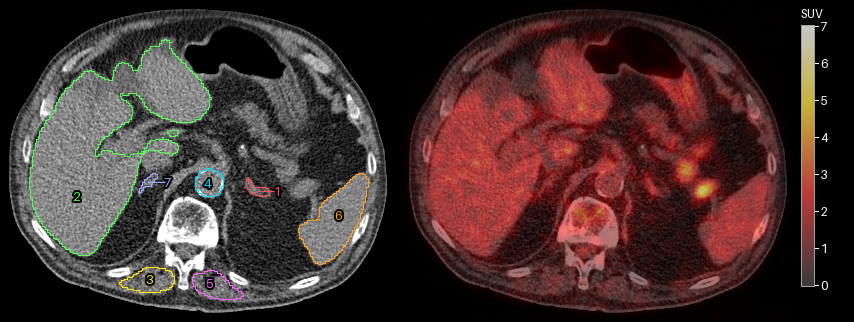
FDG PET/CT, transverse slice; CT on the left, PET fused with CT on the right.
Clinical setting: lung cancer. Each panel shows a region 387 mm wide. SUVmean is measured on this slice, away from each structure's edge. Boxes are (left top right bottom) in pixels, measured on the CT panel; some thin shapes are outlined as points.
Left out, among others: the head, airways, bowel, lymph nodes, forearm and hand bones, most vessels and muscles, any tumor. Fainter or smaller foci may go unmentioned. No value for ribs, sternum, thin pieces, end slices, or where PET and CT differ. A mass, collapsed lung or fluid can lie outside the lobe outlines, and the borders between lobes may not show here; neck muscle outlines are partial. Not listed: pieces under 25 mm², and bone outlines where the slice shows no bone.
The slice passes through the abdomen.
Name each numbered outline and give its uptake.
1: left adrenal gland
2: liver, SUVmean about 2.0
3: right deep back muscles, SUVmean about 0.9
4: aorta, SUVmean about 1.7
5: left deep back muscles, SUVmean about 0.8
6: spleen, SUVmean about 2.0
7: right adrenal gland
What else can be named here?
Pancreas: outline 246,102 255,103 259,110 265,111 269,129 283,137 289,156 297,162 295,181 302,180 304,188 312,187 311,193 300,198 293,196 289,183 281,181 276,172 275,148 261,144 250,135 246,123 233,116 230,107; SUVmean about 1.6 outside the focus
Stomach: (179 25 306 129); SUVmean about 0.9
Inferior vena cava: (141 151 171 169); SUVmean about 1.6
Portal and splenic vein: (110 128 145 153) and (253 147 275 161); SUVmean about 1.7
Vertebrae (parts of two levels): (158 196 215 266) and (196 253 205 265) and (168 257 197 287); SUVmean about 2.5
Right ribs: (41 101 46 115) and (22 137 31 159) and (32 219 52 246) and (107 268 128 276)
Left ribs: (352 110 358 118) and (369 153 375 173) and (353 213 368 241) and (229 272 248 284) and (292 276 318 287)
A focus of increased uptake lies in the pancreas, at (297 185 309 195); peak SUV 6.4 in this picture.